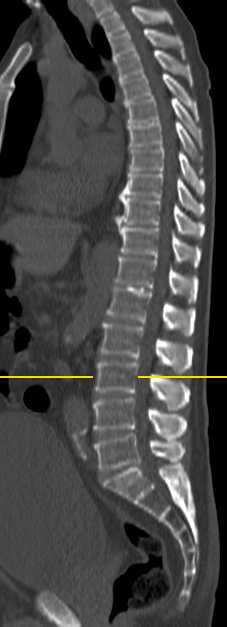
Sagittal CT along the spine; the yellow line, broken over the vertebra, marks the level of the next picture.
The slice is at L3.
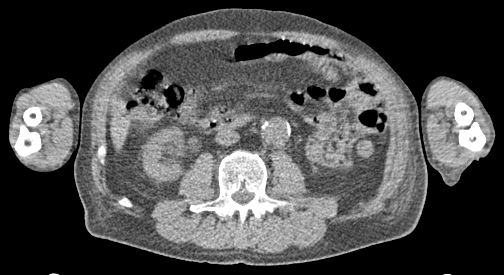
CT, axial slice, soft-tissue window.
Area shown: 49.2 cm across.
Tissue areas on this L3 slice:
Subcutaneous fat: 145 cm², mean density -86 HU
Visceral fat: 194 cm²
Skeletal muscle: 149 cm², mean density 20 HU